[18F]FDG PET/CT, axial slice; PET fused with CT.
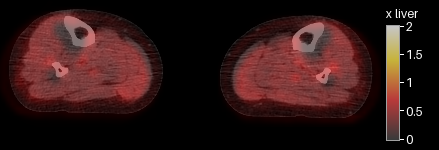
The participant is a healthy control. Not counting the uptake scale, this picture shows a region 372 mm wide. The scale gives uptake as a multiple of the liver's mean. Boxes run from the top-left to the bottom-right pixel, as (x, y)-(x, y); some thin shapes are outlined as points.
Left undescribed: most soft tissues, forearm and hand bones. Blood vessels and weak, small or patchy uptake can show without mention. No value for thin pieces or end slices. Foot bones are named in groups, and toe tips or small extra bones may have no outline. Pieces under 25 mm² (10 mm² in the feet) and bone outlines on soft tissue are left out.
The slice passes through the lower legs.
Outlined structures:
- Left fibula: (316, 68)-(330, 83)
- Right fibula: (52, 62)-(67, 77)
- Left tibia: (292, 22)-(323, 52); about 0.2 x liver
- Right tibia: (64, 16)-(94, 47); about 0.2 x liver